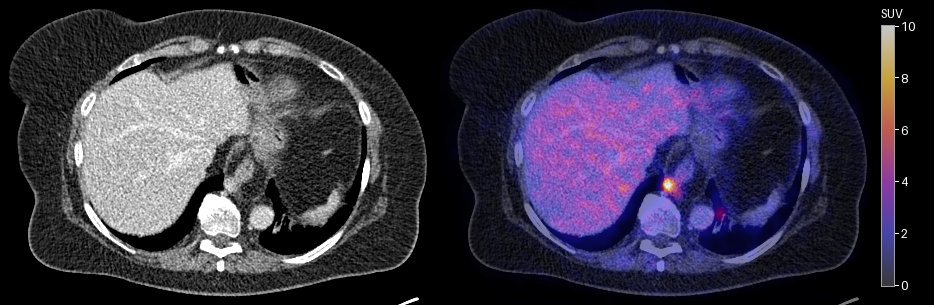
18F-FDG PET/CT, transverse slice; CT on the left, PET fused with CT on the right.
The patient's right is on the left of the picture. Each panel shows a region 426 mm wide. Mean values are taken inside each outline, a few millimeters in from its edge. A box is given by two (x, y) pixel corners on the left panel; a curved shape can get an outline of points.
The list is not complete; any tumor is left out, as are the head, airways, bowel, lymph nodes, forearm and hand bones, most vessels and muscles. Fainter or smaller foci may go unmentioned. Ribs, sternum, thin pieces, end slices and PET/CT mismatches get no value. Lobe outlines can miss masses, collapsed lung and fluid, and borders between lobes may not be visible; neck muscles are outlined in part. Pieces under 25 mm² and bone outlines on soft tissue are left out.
Level of the lung bases and upper abdomen.
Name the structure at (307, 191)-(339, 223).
Spleen.
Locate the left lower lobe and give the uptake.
Outline (363, 130) (365, 158) (359, 190) (345, 221) (322, 243) (303, 252) (280, 253) (264, 246) (260, 234) (275, 221) (275, 208) (266, 192) (270, 179) (279, 190) (292, 224) (300, 222) (323, 227) (347, 204) (347, 194) (360, 167); SUVmean 1.0.
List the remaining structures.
Right ventricle: (267, 80)-(295, 103)
Right deep back muscles: (167, 251)-(214, 270); SUVmean 1.8
Vertebrae (parts of two levels): (200, 196)-(239, 236) and (200, 244)-(242, 256) and (218, 259)-(223, 270); SUVmean 1.8
Liver: (84, 64)-(249, 235); SUVmean 3.3
Left deep back muscles: (226, 256)-(271, 272); SUVmean 1.1
Right ribs: (119, 56)-(140, 69) and (81, 94)-(94, 115) and (75, 144)-(82, 166) and (86, 204)-(134, 253)
Right middle lobe: (113, 57)-(162, 79)
Aorta: (249, 204)-(272, 229); SUVmean 2.1
Stomach: (253, 119)-(285, 155) and (233, 64)-(259, 92)
Left ribs: (321, 62)-(343, 81) and (360, 102)-(369, 124) and (361, 160)-(368, 192) and outline (340, 233) (337, 240) (328, 249) (311, 260) (303, 263) (284, 261) (303, 256)
Right lower lobe: outline (220, 174) (222, 187) (209, 190) (203, 196) (191, 229) (171, 246) (157, 250) (141, 249) (112, 232) (138, 237) (162, 233) (180, 218) (204, 180); SUVmean 1.2
Inferior vena cava: (195, 140)-(217, 167); SUVmean 3.4
A focus of increased uptake lies in the chest, near the midline, next to the right lower lobe, at (221, 177)-(236, 193); peak above SUV 10, the top of the scale.